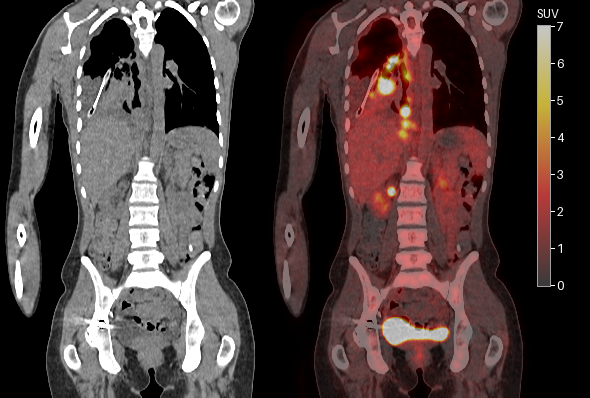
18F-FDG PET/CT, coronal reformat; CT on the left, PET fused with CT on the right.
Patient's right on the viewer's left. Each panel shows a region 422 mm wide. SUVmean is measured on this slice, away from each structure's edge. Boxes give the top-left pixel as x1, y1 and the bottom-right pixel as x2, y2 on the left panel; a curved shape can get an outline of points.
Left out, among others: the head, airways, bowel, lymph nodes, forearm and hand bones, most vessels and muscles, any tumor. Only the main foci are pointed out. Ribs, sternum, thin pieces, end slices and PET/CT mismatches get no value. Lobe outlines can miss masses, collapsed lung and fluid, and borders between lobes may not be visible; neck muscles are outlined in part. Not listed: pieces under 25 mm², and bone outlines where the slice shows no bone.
The plane lies in the middle of the trunk.
The right adrenal gland is at x1=126 y1=160 x2=132 y2=170. Urinary bladder x1=121 y1=323 x2=137 y2=341: peak above SUV 7, the top of the scale. Right kidney x1=98 y1=186 x2=113 y2=211: SUVmean 2.3, above the liver. Liver x1=80 y1=118 x2=133 y2=204: SUVmean 1.7. Left lower lobe x1=165 y1=75 x2=217 y2=134: SUVmean 0.4, well below the liver. Right lower lobe: outline 126,64 129,66 134,64 136,68 134,71 137,81 135,91 139,104 131,100 134,97 135,90 132,73 129,68 129,76 126,76 123,72 120,78 113,76 112,70 108,85 104,91 112,69 117,66 117,70 122,73 and x1=123 y1=99 x2=125 y2=102. Right middle lobe: x1=122 y1=103 x2=129 y2=114 and x1=131 y1=101 x2=137 y2=108. The left upper lobe is at x1=154 y1=9 x2=212 y2=76, SUVmean 0.3, well below the liver. Right upper lobe x1=83 y1=19 x2=134 y2=76: SUVmean 0.8, below the liver. Pancreas x1=176 y1=150 x2=189 y2=164: SUVmean 1.4, below the liver. Spleen, x1=194 y1=128 x2=217 y2=168, SUVmean 1.6, similar to the liver. The stomach is at x1=168 y1=128 x2=194 y2=149, SUVmean 0.7, below the liver. The aorta is at x1=150 y1=45 x2=164 y2=159, SUVmean 1.3, below the liver. Pulmonary artery: x1=168 y1=62 x2=177 y2=72. Left deep back muscles: x1=144 y1=0 x2=154 y2=7. The right deep back muscles are at x1=119 y1=0 x2=135 y2=10, SUVmean 0.7. Left gluteus maximus x1=226 y1=302 x2=235 y2=333 and x1=218 y1=379 x2=225 y2=389: SUVmean 0.5. Right gluteus maximus: x1=63 y1=304 x2=70 y2=331 and x1=81 y1=383 x2=90 y2=395. Left gluteus medius, x1=196 y1=261 x2=227 y2=331, SUVmean 0.5. Right gluteus medius x1=65 y1=267 x2=90 y2=341: SUVmean 0.5. Left gluteus minimus at x1=202 y1=317 x2=207 y2=322. Right gluteus minimus at x1=88 y1=302 x2=94 y2=318. Left psoas outline 159,186 165,213 172,227 178,253 177,258 173,260 169,258 169,253 166,251 161,237 160,201 157,196: SUVmean 0.6. Left iliacus at x1=179 y1=261 x2=192 y2=275. The right psoas is at x1=110 y1=203 x2=128 y2=266 and x1=126 y1=193 x2=128 y2=200, SUVmean 0.6. The right iliacus is at x1=101 y1=270 x2=111 y2=284. Left ilium, acetabulum and ischium, x1=179 y1=252 x2=209 y2=371, SUVmean 0.9. The right ilium, acetabulum and ischium are at outline 82,255 87,257 87,260 94,267 101,284 111,293 112,299 106,318 108,319 112,356 119,366 117,373 110,373 106,367 102,367 99,351 90,346 86,339 85,330 95,311 95,285 91,281 87,268 80,262, SUVmean 1.0. Sacrum x1=127 y1=270 x2=178 y2=294 and x1=114 y1=291 x2=117 y2=294: SUVmean 1.7. The left clavicle is at x1=188 y1=2 x2=198 y2=10. The left femur is at x1=217 y1=336 x2=234 y2=365, SUVmean 0.4. Right femur, x1=63 y1=345 x2=79 y2=369, SUVmean 0.3. Left humerus x1=214 y1=0 x2=239 y2=25: SUVmean 0.3. Right humerus, x1=29 y1=107 x2=40 y2=147, SUVmean 0.3. Left scapula: x1=214 y1=19 x2=223 y2=31 and x1=201 y1=6 x2=207 y2=14. Right scapula at outline 93,11 95,11 95,14 93,14 92,16 91,16 90,18 88,18 87,20 84,20 83,22 80,22 79,23 77,23 75,27 73,28 72,31 70,32 70,37 69,38 69,44 70,45 70,52 69,53 63,53 62,52 62,47 64,47 65,45 67,45 68,44 68,26 63,18 63,15 64,13 67,13 68,15 68,18 70,21 72,21 73,23 78,23 79,21 82,21 83,19 86,19 88,15 89,15 90,13 92,13. Vertebrae (parts of 10 levels), x1=135 y1=2 x2=144 y2=8 and x1=153 y1=2 x2=160 y2=8 and x1=121 y1=8 x2=129 y2=14 and x1=131 y1=9 x2=152 y2=18 and x1=133 y1=17 x2=152 y2=33 and x1=138 y1=34 x2=152 y2=48 and x1=140 y1=47 x2=150 y2=53 and x1=135 y1=161 x2=154 y2=179 and x1=129 y1=182 x2=157 y2=202 and x1=129 y1=207 x2=157 y2=224 and x1=129 y1=229 x2=158 y2=247 and x1=128 y1=250 x2=162 y2=267, SUVmean 1.7. Right ribs: outline 110,8 114,8 114,12 98,23 97,27 95,27 90,33 91,26 104,14 105,11 108,11 and x1=124 y1=17 x2=131 y2=23 and x1=79 y1=47 x2=84 y2=57 and x1=77 y1=68 x2=80 y2=78 and x1=77 y1=86 x2=79 y2=95 and x1=77 y1=101 x2=79 y2=110 and x1=77 y1=118 x2=80 y2=130 and x1=77 y1=141 x2=78 y2=151 and x1=77 y1=163 x2=79 y2=172 and x1=81 y1=186 x2=84 y2=196. The left ribs are at outline 168,0 175,2 185,11 189,11 195,25 189,22 179,10 165,5 and x1=154 y1=13 x2=158 y2=20 and x1=202 y1=36 x2=207 y2=46 and x1=210 y1=58 x2=214 y2=68 and x1=213 y1=77 x2=217 y2=87 and x1=216 y1=94 x2=218 y2=102 and x1=216 y1=111 x2=219 y2=123 and x1=219 y1=133 x2=221 y2=144 and x1=219 y1=156 x2=221 y2=166 and x1=213 y1=180 x2=217 y2=190.
Increased uptake in or close to the urinary bladder lies at x1=114 y1=317 x2=165 y2=344; peak above SUV 7, the top of the scale.
Increased uptake in the chest, right of the midline, next to the right upper lobe and the right lower lobe covers x1=99 y1=49 x2=143 y2=98 (peak above SUV 7, the top of the scale). A focus of increased uptake lies in the chest, right of the midline, next to the right lower lobe and the right middle lobe, at x1=130 y1=96 x2=143 y2=117; peak above SUV 7, the top of the scale.
There is also increased uptake at x1=164 y1=327 x2=179 y2=341, x1=130 y1=120 x2=141 y2=138 and x1=120 y1=188 x2=127 y2=194 (brightest of these: peak above SUV 7, the top of the scale).